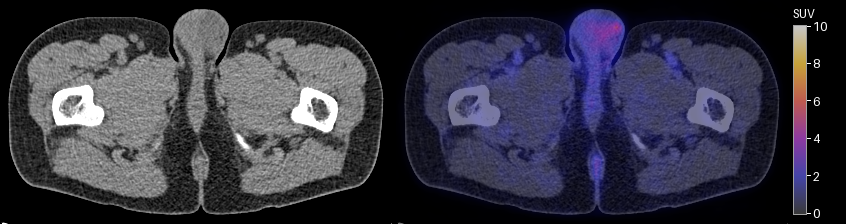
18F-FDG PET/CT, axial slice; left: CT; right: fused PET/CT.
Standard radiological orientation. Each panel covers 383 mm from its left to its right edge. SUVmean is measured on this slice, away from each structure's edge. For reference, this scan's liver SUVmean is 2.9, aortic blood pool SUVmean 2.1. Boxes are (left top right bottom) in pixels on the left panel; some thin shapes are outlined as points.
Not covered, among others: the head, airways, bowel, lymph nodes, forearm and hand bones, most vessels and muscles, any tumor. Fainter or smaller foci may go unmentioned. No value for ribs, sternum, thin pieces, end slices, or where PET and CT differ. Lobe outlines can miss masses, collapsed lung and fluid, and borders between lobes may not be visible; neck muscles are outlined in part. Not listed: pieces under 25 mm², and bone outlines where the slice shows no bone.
Level of the upper thighs, below the pelvic bones.
On this slice:
- Left gluteus maximus: (244 141 340 193); SUVmean about 0.6
- Right gluteus maximus: (51 138 163 194); SUVmean about 0.6
- Left ischium: (236 134 247 148)
- Left femur: (291 87 337 131); SUVmean about 0.8
- Right femur: (52 85 103 126); SUVmean about 0.8